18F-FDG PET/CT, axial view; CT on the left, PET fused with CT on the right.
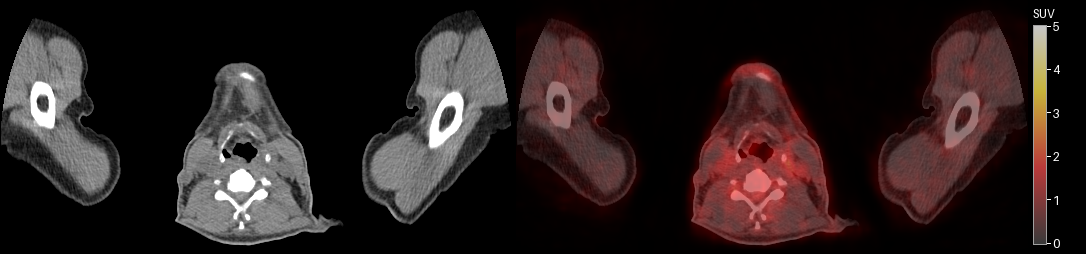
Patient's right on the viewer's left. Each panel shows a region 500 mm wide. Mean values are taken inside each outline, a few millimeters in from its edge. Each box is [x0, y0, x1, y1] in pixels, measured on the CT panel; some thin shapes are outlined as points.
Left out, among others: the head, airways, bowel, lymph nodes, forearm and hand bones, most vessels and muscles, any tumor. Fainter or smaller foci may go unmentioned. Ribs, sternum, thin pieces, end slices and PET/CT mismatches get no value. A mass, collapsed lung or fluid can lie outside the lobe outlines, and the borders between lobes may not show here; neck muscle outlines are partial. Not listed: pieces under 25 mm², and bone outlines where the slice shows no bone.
The slice passes through the middle of the neck.
[{"structure": "left paraspinal muscles (part)", "location": "[251, 204, 267, 224]", "uptake": "mean SUV 1.1"}, {"structure": "right paraspinal muscles (part)", "location": "[221, 216, 227, 221]"}, {"structure": "left humerus", "location": "[428, 91, 462, 149]", "uptake": "mean SUV 0.5"}, {"structure": "right humerus", "location": "[31, 81, 55, 128]", "uptake": "mean SUV 0.5"}, {"structure": "cervical vertebrae (parts of two levels)", "location": "[229, 170, 254, 190] and [261, 178, 270, 184] and [255, 190, 265, 194] and [215, 191, 223, 195] and [215, 193, 267, 218]", "uptake": "mean SUV 1.5"}]